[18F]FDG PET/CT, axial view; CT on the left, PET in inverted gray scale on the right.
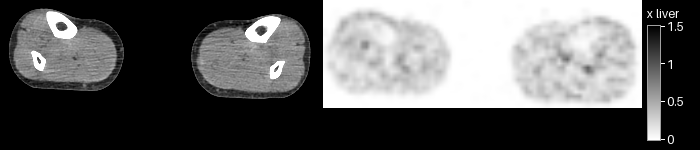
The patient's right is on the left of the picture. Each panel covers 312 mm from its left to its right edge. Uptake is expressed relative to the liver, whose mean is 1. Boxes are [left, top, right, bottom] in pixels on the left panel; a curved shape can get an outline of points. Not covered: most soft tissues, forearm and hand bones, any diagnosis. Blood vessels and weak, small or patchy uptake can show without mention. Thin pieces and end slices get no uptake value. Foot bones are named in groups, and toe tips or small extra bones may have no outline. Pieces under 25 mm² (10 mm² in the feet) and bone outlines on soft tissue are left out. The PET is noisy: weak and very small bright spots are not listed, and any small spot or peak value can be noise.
The slice passes through the lower legs.
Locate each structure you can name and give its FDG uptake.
| Structure | Location | Uptake |
|---|---|---|
| left fibula | [269, 60, 283, 79] | - |
| right fibula | [31, 51, 45, 70] | - |
| left tibia | [245, 16, 279, 42] | mean uptake 0.2 times the liver's |
| right tibia | [46, 11, 76, 39] | mean uptake 0.2 times the liver's |